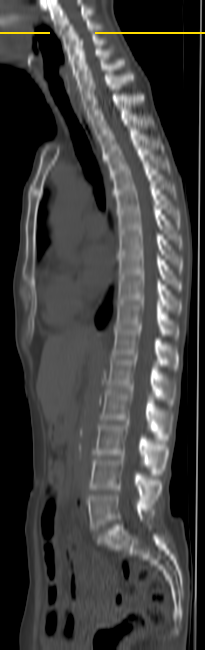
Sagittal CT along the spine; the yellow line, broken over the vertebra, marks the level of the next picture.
The line crosses the C3 vertebral body.
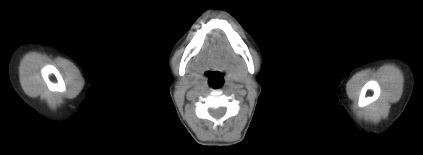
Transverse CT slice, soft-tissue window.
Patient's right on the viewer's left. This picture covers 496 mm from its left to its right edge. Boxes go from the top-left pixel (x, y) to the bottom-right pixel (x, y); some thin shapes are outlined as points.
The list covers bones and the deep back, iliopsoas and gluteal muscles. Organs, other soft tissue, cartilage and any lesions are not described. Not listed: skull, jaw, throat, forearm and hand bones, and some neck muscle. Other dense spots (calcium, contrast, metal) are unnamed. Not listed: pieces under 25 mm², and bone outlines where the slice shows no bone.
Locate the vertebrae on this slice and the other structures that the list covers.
[{"structure": "part of C2", "location": "(211, 90) to (220, 95)"}, {"structure": "C3 vertebra", "location": "(196, 95) to (237, 126)"}, {"structure": "left humerus", "location": "(359, 80) to (380, 105)"}, {"structure": "right humerus", "location": "(41, 64) to (64, 90)"}]